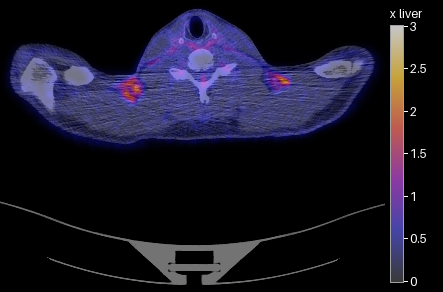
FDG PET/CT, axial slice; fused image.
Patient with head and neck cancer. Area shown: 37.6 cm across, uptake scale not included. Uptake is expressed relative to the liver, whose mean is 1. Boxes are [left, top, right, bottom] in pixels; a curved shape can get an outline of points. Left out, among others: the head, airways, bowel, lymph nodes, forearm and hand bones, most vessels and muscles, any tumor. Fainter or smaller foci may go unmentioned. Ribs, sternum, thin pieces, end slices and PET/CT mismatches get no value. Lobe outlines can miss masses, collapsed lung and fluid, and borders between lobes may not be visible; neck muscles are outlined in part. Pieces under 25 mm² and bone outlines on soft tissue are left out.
Level of the lower cervical spine.
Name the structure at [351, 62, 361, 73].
Left scapula.
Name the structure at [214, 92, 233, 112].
Left deep back muscles (part), mean uptake 0.3 times the liver's.
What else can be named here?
Cervical vertebrae (parts of two levels): [189, 49, 211, 61] and outline 227,64 236,65 227,73 220,74 205,88 199,88 187,78 174,77 170,72 170,69 185,70 196,81 205,82 217,69 and [200, 89, 207, 99]
Right deep back muscles (part): [172, 92, 194, 114]; mean uptake 0.4 times the liver's
Right clavicle: [63, 68, 92, 84]; mean uptake 0.2 times the liver's
Right thyroid lobe: [173, 37, 177, 46]
Left clavicle: [314, 61, 350, 78]; mean uptake 0.1 times the liver's
Right scapula: [21, 59, 56, 111]; mean uptake 0.2 times the liver's
There is a focus of increased uptake in the lower neck, far left of the midline (peak uptake 2.2 times the liver's mean), at [275, 75, 289, 84]. There is a focus of increased uptake in the lower neck, far right of the midline (peak uptake 2.1 times the liver's mean), at [122, 78, 140, 100].